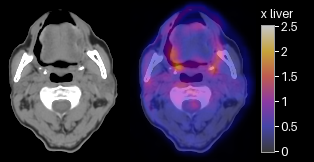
FDG PET/CT, axial view; CT on the left, PET fused with CT on the right.
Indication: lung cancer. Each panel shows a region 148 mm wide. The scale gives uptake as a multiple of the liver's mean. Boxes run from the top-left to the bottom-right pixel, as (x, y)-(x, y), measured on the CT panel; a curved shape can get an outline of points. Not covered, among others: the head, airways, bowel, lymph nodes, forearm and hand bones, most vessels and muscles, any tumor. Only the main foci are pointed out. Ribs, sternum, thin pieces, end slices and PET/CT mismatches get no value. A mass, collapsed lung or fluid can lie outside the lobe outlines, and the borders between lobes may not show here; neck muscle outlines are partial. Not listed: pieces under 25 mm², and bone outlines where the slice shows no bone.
Level of the upper cervical spine.
Anatomy and uptake:
- Cervical vertebra: (40, 86)-(80, 108); mean uptake 1.0 times the liver's
Focal uptake at the level of the upper neck, right of the midline, in front of the spine, at (39, 51)-(52, 69): peak uptake 1.9 times the liver's mean. A focus of increased uptake lies at the level of the upper neck, left of the midline, in front of the spine, at (81, 65)-(85, 72); peak uptake 1.5 times the liver's mean.